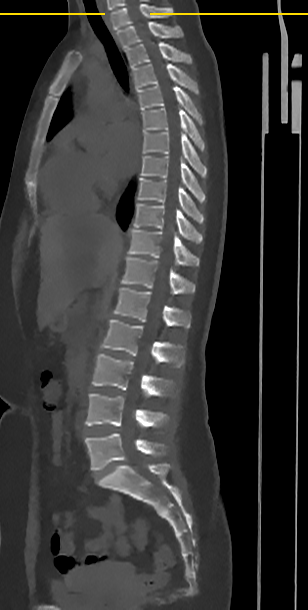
Sagittal CT along the spine; the yellow line, broken over the vertebra, marks the level of the next picture.
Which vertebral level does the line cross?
The line crosses the T1 vertebral body.
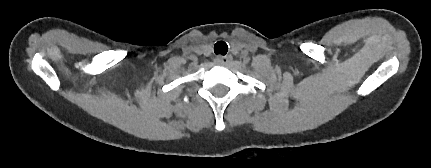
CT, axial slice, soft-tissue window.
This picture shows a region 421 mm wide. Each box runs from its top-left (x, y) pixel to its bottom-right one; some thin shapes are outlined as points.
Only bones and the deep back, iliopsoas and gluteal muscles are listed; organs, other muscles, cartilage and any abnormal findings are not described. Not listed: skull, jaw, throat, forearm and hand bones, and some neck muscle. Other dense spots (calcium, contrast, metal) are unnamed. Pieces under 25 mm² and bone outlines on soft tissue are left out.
The T1 vertebra is at (199, 66) to (240, 130). Part of T2: (182, 94) to (194, 105). Left rib 1: (239, 73) to (265, 89). The right rib 1 is at (161, 69) to (203, 91). Left clavicle: (296, 40) to (323, 59). Right clavicle at (84, 46) to (131, 73). Left scapula at outline (391, 51) (398, 63) (395, 76) (363, 99) (353, 99) (365, 80) (382, 67) (382, 57). Right scapula at (30, 51) to (61, 96). Left paraspinal muscles: (226, 100) to (254, 125). The right paraspinal muscles are at (184, 101) to (211, 125).